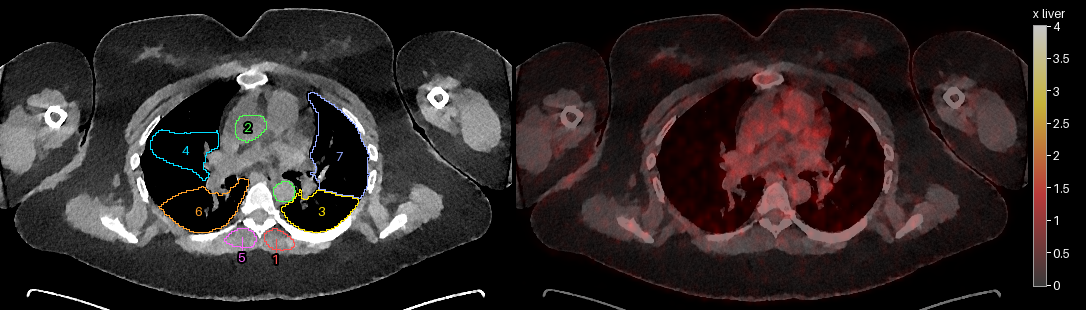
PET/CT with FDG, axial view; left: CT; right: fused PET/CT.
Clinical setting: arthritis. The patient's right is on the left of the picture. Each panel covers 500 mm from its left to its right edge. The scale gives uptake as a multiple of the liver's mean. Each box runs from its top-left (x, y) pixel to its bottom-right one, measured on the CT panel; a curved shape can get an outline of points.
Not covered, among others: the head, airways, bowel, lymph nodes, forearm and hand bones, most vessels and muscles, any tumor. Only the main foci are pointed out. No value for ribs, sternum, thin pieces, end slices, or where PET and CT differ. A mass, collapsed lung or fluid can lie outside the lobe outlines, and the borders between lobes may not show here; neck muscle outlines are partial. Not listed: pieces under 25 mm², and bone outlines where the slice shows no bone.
The slice passes through the chest.
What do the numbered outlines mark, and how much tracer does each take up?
1: left paraspinal muscles, about 0.2 x liver
2: aorta, about 0.8 x liver
3: lower lobe of the left lung, about 0.4 x liver
4: middle lobe of the right lung
5: right paraspinal muscles, about 0.2 x liver
6: lower lobe of the right lung, about 0.4 x liver
7: upper lobe of the left lung, about 0.2 x liver
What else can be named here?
Upper lobe of the right lung: outline (229, 81) (235, 81) (238, 86) (221, 107) (215, 131) (175, 132) (161, 128) (151, 136) (149, 149) (156, 158) (191, 170) (205, 181) (197, 188) (178, 192) (156, 205) (144, 183) (140, 162) (153, 127) (196, 90) (207, 84); about 0.2 x liver
Right atrium: (228, 113) to (236, 126)
Pulmonary trunk: (264, 91) to (297, 132); about 0.9 x liver
Pulmonary artery: (215, 151) to (253, 178)
Left humerus: (428, 86) to (449, 108); about 0.2 x liver
Right humerus: (44, 104) to (66, 126); about 0.3 x liver
Left scapula: (381, 215) to (406, 237)
Right scapula: (101, 216) to (135, 241)
Sternum: (237, 70) to (266, 88)
Vertebrae (parts of two levels): (242, 184) to (274, 212) and (245, 219) to (254, 223) and (265, 219) to (274, 223) and (244, 221) to (274, 237); about 0.7 x liver
Right ribs: (140, 119) to (157, 144) and (131, 154) to (139, 169) and (138, 179) to (148, 203) and (238, 207) to (244, 220) and (201, 222) to (236, 239)
Left ribs: (345, 110) to (364, 133) and (368, 145) to (376, 161) and (368, 171) to (374, 193) and outline (276, 209) (286, 223) (306, 233) (323, 233) (345, 221) (348, 224) (330, 240) (300, 240) (275, 218)